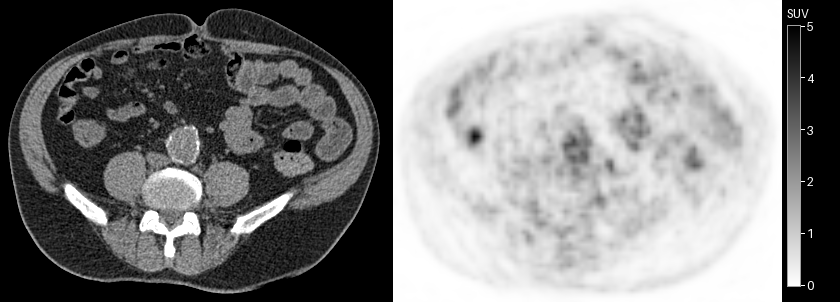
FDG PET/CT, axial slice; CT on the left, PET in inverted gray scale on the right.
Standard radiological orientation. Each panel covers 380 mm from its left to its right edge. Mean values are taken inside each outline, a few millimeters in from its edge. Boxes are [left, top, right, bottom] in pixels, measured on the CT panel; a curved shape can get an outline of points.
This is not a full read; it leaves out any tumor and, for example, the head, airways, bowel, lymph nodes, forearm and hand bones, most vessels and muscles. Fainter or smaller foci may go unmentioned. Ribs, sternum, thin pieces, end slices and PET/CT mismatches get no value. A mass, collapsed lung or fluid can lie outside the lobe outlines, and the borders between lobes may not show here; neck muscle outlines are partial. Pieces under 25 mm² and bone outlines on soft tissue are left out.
Lower abdomen, at the iliac crests.
| Structure | Location | Uptake |
|---|---|---|
| aorta | [167, 127, 199, 163] | SUVmean 2.6 |
| inferior vena cava | [147, 152, 168, 166] | SUVmean 1.6 |
| left deep back muscles | [178, 230, 232, 273] | SUVmean 0.9 |
| right deep back muscles | [106, 221, 162, 268] | SUVmean 0.8 |
| left psoas | [204, 163, 246, 205] | SUVmean 1.1 |
| right psoas | [106, 153, 145, 200] | SUVmean 1.1 |
| left ilium | outline 294,190 293,196 274,216 263,220 249,233 237,237 232,234 230,230 238,218 | SUVmean 1.1 |
| right ilium | outline 64,183 71,184 90,203 103,210 105,225 96,225 87,219 67,199 | SUVmean 1.0 |
| vertebrae (parts of two levels) | outline 166,169 183,170 196,177 200,183 199,196 197,190 182,177 158,176 157,174 155,176 161,170 and [140, 210, 157, 229] and [184, 212, 200, 234] and outline 152,220 162,224 167,232 182,226 184,221 194,229 191,233 187,231 173,236 171,243 174,253 167,256 164,253 167,235 147,228 147,224 | - |
There is also increased uptake at [79, 133, 85, 140] (peak SUV 4.8 in this picture), outside the named organs.